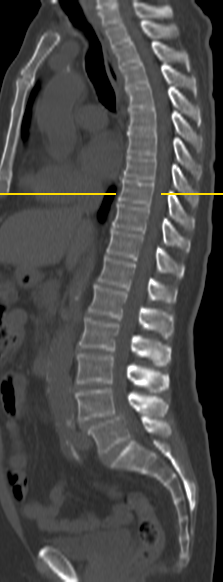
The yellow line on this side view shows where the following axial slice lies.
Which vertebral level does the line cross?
The line runs through the body of T9.
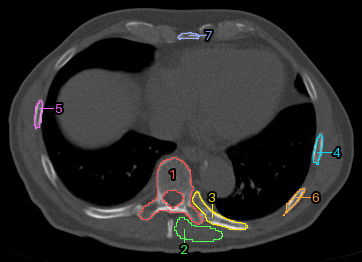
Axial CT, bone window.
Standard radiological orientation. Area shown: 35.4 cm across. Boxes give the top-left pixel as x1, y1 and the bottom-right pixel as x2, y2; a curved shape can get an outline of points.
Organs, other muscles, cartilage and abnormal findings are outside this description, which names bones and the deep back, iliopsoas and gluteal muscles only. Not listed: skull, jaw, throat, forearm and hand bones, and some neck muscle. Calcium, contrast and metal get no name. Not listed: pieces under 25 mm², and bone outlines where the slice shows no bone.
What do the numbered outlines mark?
1: T9 vertebra
2: left deep back muscles
3: left 9th rib
4: left 7th rib
5: right 7th rib
6: left 8th rib
7: sternum
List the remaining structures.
Part of T8: x1=168 y1=219 x2=173 y2=236
Left 6th rib: x1=303 y1=74 x2=316 y2=101
Right 6th rib: x1=54 y1=48 x2=74 y2=68
Right 8th rib: x1=42 y1=156 x2=56 y2=187
Right 9th rib: x1=85 y1=203 x2=141 y2=218
Right deep back muscles: x1=120 y1=216 x2=165 y2=236